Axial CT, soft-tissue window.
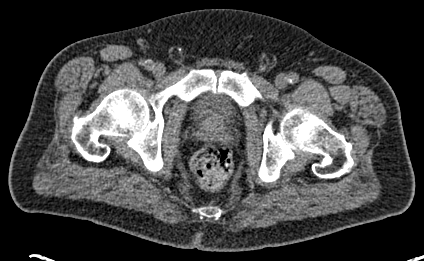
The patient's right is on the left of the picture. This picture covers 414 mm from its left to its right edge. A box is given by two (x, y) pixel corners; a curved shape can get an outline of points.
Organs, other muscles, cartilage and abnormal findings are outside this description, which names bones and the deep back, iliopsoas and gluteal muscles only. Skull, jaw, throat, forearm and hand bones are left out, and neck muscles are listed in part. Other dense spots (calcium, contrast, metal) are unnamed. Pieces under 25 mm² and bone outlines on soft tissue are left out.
Pelvic level.
Left acetabulum and ischium at (258, 125)-(293, 181). Left pubic bone at (218, 71)-(259, 106). The right acetabulum, ischium and pubic bone are at outline (191, 70) (213, 71) (216, 78) (214, 89) (201, 92) (191, 100) (172, 95) (165, 101) (160, 108) (164, 121) (160, 136) (162, 166) (157, 170) (148, 169) (128, 141) (155, 120) (154, 107) (149, 100) (151, 96) (176, 84). The coccyx or lowest sacrum is at (194, 207)-(220, 218). The left femur is at (280, 108)-(353, 177). The right femur is at (71, 89)-(148, 161). Left gluteus maximus at (235, 176)-(373, 227). Right gluteus maximus at (41, 158)-(179, 221). Left iliopsoas at (292, 81)-(334, 121). Right iliopsoas at (111, 62)-(143, 84).